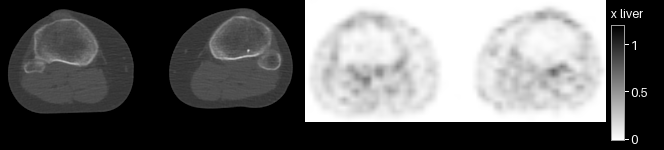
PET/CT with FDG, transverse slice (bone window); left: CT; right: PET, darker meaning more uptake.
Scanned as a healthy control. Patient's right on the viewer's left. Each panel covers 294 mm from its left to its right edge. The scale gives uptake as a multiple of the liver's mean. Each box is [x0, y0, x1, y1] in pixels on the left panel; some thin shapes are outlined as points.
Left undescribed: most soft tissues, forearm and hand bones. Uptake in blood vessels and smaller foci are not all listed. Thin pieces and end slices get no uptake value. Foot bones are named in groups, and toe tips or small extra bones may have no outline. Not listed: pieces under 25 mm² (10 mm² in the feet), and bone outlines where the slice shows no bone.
At or near the knees.
[{"structure": "left fibula", "location": "[256, 49, 280, 70]", "uptake": "mean uptake 0.1 times the liver's"}, {"structure": "right fibula", "location": "[24, 55, 46, 72]"}, {"structure": "left tibia", "location": "[209, 15, 271, 60]", "uptake": "mean uptake 0.1 times the liver's"}, {"structure": "right tibia", "location": "[33, 18, 98, 67]", "uptake": "mean uptake 0.1 times the liver's"}]